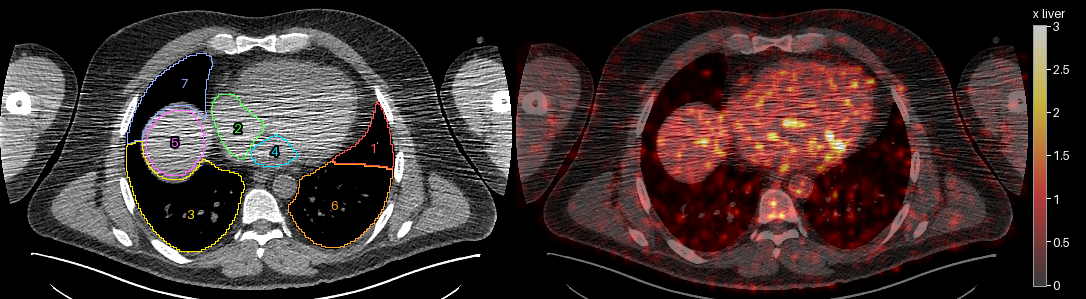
PET/CT with FDG, axial view; left: CT; right: fused PET/CT.
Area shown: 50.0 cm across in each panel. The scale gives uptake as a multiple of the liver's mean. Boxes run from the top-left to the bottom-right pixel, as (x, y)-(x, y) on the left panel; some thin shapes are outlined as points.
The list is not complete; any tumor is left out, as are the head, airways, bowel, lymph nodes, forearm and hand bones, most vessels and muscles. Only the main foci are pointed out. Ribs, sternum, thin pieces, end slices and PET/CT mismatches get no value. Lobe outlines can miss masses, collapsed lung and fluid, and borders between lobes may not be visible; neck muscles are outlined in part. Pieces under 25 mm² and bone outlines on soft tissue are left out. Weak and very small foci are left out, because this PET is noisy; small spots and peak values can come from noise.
Level of the lung bases and upper abdomen.
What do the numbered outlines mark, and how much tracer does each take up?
1: left upper lobe, mean uptake 0.3 times the liver's
2: right atrium, mean uptake 0.9 times the liver's
3: right lower lobe, mean uptake 0.4 times the liver's
4: left atrium, mean uptake 0.9 times the liver's
5: liver, here 0.9 times the whole liver's mean
6: left lower lobe, mean uptake 0.3 times the liver's
7: right middle lobe, mean uptake 0.2 times the liver's
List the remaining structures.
Myocardium: outline (320, 68) (336, 68) (350, 79) (356, 93) (356, 109) (350, 130) (340, 146) (325, 158) (308, 163) (300, 159) (301, 154) (322, 147) (345, 116) (348, 96) (343, 82) (334, 75) (321, 76) (308, 87) (299, 103) (277, 120) (273, 130) (268, 120) (298, 82); mean uptake 1.0 times the liver's
Left ventricle: (274, 76)-(347, 155); mean uptake 1.0 times the liver's
Right ventricle: (234, 59)-(320, 121); mean uptake 0.9 times the liver's
Aorta: (273, 175)-(297, 198); mean uptake 0.9 times the liver's
Left deep back muscles: (266, 241)-(308, 269); mean uptake 0.3 times the liver's
Right deep back muscles: (220, 241)-(256, 269); mean uptake 0.2 times the liver's
Left humerus: (491, 90)-(510, 112); mean uptake 0.3 times the liver's
Right humerus: (6, 91)-(31, 114); mean uptake 0.3 times the liver's
Left scapula: (398, 222)-(410, 236)
Right scapula: (114, 230)-(130, 245)
Sternum: (238, 36)-(275, 51)
Vertebrae (parts of two levels): (243, 190)-(280, 223) and (241, 231)-(282, 244) and (257, 248)-(263, 256); mean uptake 0.9 times the liver's
Right ribs: (120, 97)-(137, 132) and (120, 177)-(133, 212) and (152, 239)-(188, 263)
Left ribs: (375, 88)-(391, 119) and (395, 151)-(402, 181) and (368, 204)-(393, 241) and (281, 218)-(290, 234)